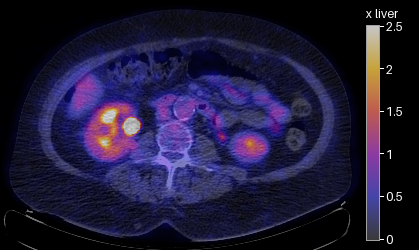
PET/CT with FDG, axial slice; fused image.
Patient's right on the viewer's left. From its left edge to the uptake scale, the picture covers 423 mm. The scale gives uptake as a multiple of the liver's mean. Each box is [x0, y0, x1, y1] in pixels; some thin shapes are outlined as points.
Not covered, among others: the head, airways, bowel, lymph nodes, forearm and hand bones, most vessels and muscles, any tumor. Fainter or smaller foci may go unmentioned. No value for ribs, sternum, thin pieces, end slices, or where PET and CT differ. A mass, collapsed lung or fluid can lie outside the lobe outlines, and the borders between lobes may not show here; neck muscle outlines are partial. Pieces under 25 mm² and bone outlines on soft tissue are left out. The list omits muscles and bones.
Abdominal level.
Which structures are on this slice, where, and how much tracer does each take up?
[{"structure": "left kidney", "location": "[227, 131, 267, 162]", "uptake": "about 1.1 x liver"}, {"structure": "right kidney", "location": "[84, 103, 134, 161]", "uptake": "about 1.5 x liver"}, {"structure": "liver", "location": "[69, 77, 102, 117]"}, {"structure": "aorta", "location": "[174, 98, 194, 118]", "uptake": "about 0.8 x liver"}, {"structure": "IVC", "location": "[156, 108, 170, 120]"}]
Increased uptake in or close to the right kidney lies at [100, 138, 108, 146], [102, 109, 115, 122] and [123, 118, 139, 134]; highest among them: peak above the display maximum of 2.5 x liver.